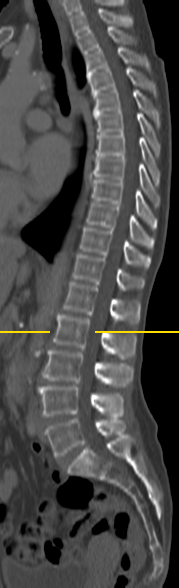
The yellow line on this side view shows where the following axial slice lies.
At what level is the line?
The slice is at L2.
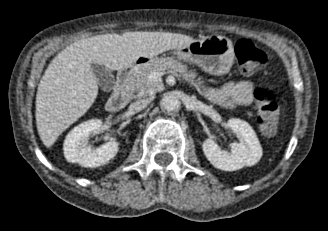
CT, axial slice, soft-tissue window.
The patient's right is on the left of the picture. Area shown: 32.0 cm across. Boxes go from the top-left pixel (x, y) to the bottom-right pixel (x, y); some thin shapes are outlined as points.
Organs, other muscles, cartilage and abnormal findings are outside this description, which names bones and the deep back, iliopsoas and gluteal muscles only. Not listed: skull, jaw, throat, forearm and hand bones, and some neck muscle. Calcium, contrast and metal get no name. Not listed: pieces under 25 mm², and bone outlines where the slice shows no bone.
[{"structure": "L2 vertebra", "location": "(124, 119) to (203, 180)"}, {"structure": "left 10th rib", "location": "(295, 82) to (302, 87)"}, {"structure": "left 11th rib", "location": "(286, 137) to (296, 158)"}, {"structure": "left 12th rib", "location": "(235, 185) to (248, 189)"}, {"structure": "right 11th rib", "location": "(35, 148) to (51, 167)"}, {"structure": "right 12th rib", "location": "(76, 179) to (88, 184)"}, {"structure": "left deep back muscles", "location": "(167, 176) to (228, 209)"}, {"structure": "right deep back muscles", "location": "(97, 176) to (157, 205)"}, {"structure": "left psoas", "location": "(189, 142) to (196, 159)"}, {"structure": "right psoas", "location": "(130, 145) to (137, 158)"}]